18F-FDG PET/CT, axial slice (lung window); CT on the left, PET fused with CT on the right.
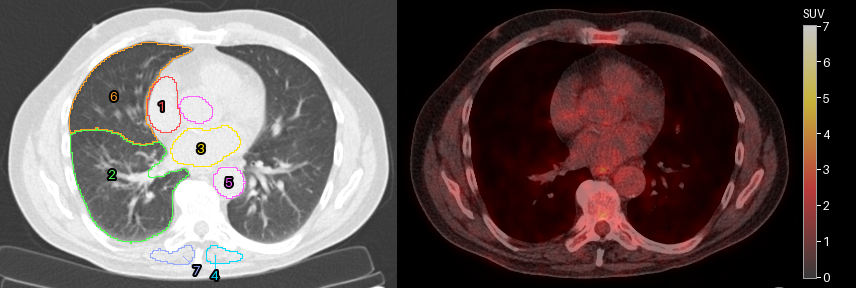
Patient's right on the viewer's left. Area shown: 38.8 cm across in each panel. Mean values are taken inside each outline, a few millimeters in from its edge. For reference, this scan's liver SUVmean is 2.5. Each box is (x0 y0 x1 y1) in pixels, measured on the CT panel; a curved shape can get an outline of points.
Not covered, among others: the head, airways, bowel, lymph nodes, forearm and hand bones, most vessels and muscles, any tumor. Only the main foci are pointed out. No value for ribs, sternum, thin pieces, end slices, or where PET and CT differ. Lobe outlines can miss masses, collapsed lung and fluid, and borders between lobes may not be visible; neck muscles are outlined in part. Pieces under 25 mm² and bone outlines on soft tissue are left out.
Thoracic level.
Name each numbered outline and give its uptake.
1: right atrium, mean SUV 1.2, below the liver
2: lower lobe of the right lung, mean SUV 0.7, well below the liver
3: left atrium, mean SUV 1.5, below the liver
4: left paraspinal muscles, mean SUV 0.7
5: aorta, mean SUV 1.6, below the liver
6: middle lobe of the right lung, mean SUV 0.4, well below the liver
7: right paraspinal muscles, mean SUV 0.9
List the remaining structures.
Lower lobe of the left lung: (227 136 334 243); mean SUV 0.7, well below the liver
Upper lobe of the left lung: (217 44 336 150); mean SUV 0.4, well below the liver
Heart muscle: (221 84 262 127); mean SUV 1.0, below the liver
Right ventricle: (190 59 242 98); mean SUV 1.2, below the liver
Left scapula: outline 359,170 361,175 357,184 343,202 336,206 338,195 348,184 353,174
Right scapula: outline 41,173 56,184 60,201 70,212 71,217 62,212 46,187
Sternum: (187 28 221 43)
Vertebrae (parts of two levels): (166 181 234 250) and (195 248 202 266); mean SUV 1.9
Right ribs: (89 44 122 70) and (61 99 71 124) and (63 136 69 155) and (66 168 75 193) and (83 216 117 250) and (175 217 183 231)
Left ribs: (289 48 320 75) and (334 102 342 123) and (334 144 342 166) and (320 182 331 209) and outline 221,216 241,237 257,244 280,244 297,236 299,240 283,252 246,249 237,245 219,227